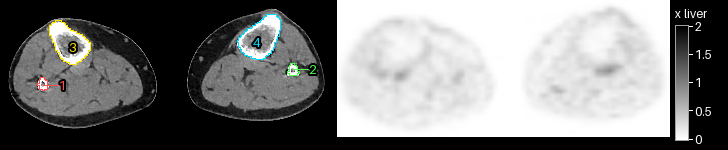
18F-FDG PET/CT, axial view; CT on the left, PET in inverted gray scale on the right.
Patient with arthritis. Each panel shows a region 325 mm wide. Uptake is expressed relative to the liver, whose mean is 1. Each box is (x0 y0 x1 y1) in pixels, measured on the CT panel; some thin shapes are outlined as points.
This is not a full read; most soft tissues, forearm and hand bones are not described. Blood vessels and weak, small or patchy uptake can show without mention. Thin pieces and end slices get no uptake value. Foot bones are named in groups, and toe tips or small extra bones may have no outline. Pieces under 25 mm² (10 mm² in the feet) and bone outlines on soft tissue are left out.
The slice passes through the lower legs.
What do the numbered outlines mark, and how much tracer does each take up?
1: right fibula
2: left fibula
3: right tibia, mean uptake 0.1 times the liver's
4: left tibia, mean uptake 0.1 times the liver's